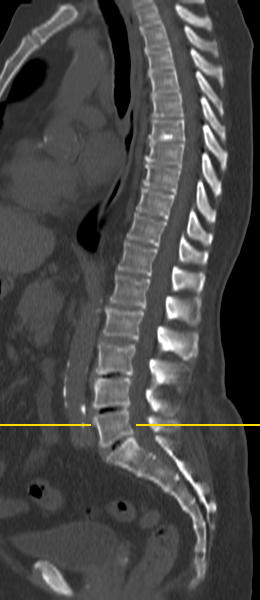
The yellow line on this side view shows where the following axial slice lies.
The slice is at L5.
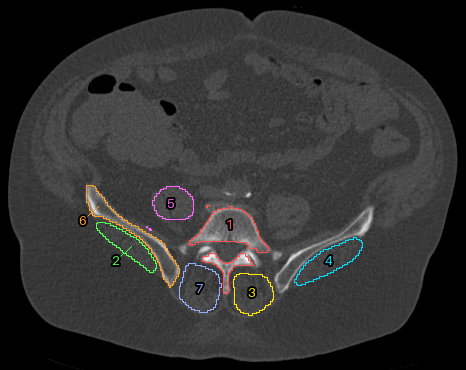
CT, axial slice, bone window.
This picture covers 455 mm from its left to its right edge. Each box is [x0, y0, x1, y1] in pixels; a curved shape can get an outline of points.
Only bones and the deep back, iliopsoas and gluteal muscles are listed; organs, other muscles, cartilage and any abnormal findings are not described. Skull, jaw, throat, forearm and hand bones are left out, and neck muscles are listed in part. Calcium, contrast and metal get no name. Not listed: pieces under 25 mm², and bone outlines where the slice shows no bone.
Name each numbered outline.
1: L5 vertebra
2: right gluteus medius
3: left deep back muscles
4: left gluteus medius
5: right psoas
6: right ilium
7: right deep back muscles
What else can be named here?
Left ilium: outline 368,205 373,206 373,215 364,235 353,236 314,253 296,271 287,289 277,292 274,276 291,254 341,233
Sacrum: [273, 251, 282, 259] and [179, 245, 187, 253]
Left psoas: [265, 196, 307, 236]
Left iliacus: [296, 240, 308, 247]